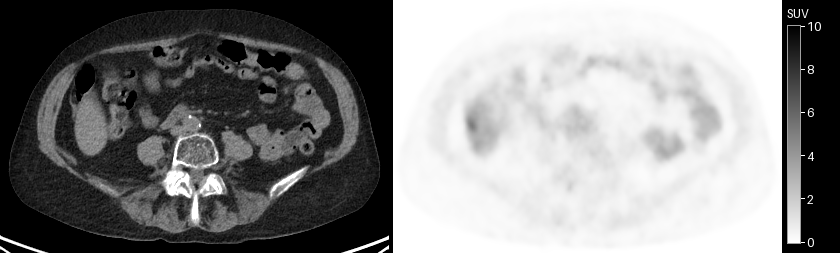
18F-FDG PET/CT, axial slice; CT on the left, PET in inverted gray scale on the right.
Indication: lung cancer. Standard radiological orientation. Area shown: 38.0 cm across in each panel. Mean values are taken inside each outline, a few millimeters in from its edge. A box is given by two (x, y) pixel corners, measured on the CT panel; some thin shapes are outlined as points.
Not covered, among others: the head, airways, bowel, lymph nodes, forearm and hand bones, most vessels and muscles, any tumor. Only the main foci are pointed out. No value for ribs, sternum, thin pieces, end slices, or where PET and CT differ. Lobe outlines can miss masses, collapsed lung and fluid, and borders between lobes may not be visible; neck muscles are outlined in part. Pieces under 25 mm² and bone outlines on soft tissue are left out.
Level of the iliac crests.
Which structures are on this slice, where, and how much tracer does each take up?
Liver (75, 94)-(108, 156): SUVmean 2.8. The aorta is at (182, 115)-(198, 130). Inferior vena cava: (170, 126)-(186, 134). Left deep back muscles (203, 194)-(264, 230): SUVmean 0.8. Right deep back muscles, (123, 189)-(188, 231), SUVmean 0.7. Left psoas (223, 133)-(250, 161): SUVmean 0.9. Right psoas (138, 136)-(164, 166): SUVmean 0.9. The left ilium is at outline (303, 168) (306, 170) (301, 177) (280, 194) (270, 197) (270, 190) (275, 184). The vertebrae (parts of two levels) are at (173, 134)-(217, 168) and (173, 174)-(191, 196) and (164, 174)-(182, 194) and (209, 175)-(224, 192) and (200, 180)-(219, 195) and (192, 196)-(198, 223), SUVmean 1.2.
There is increased uptake at (77, 122)-(81, 128) (peak SUV 5.1 in this picture).